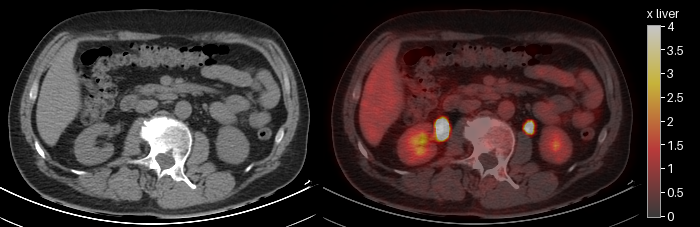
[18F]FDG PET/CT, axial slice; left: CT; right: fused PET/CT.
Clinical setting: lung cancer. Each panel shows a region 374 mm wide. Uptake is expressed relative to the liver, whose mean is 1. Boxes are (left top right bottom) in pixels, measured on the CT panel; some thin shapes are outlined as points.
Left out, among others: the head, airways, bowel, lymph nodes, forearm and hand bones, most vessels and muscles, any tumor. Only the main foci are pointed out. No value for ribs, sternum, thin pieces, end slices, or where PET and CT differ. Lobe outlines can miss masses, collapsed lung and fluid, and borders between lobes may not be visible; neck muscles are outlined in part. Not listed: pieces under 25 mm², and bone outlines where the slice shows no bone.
The slice passes through the abdomen.
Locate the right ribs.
At (35 142 43 156) and (71 170 83 173).
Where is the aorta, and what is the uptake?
At (174 100 191 118); mean uptake 0.7 times the liver's.
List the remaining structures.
Liver: (36 42 80 145); here 1.0 times the whole liver's mean
Vertebra: (134 118 195 188); mean uptake 0.6 times the liver's
Left deep back muscles: (161 178 229 207); mean uptake 0.3 times the liver's
Right deep back muscles: (85 167 152 198); mean uptake 0.3 times the liver's
Pancreas: (136 84 159 95)
Left psoas: (188 133 207 174); mean uptake 0.2 times the liver's
Right psoas: (124 122 139 154); mean uptake 0.4 times the liver's
Right kidney: (74 123 113 164); mean uptake 1.3 times the liver's
Left kidney: (215 127 249 163); mean uptake 1.0 times the liver's
Left rib: (276 133 282 141)
Inferior vena cava: (136 100 157 112)
Increased uptake in or close to the right kidney lies at (90 133 104 153); peak uptake 2.8 times the liver's mean.
There is also increased uptake at (111 116 127 141) and (200 120 211 134) (brightest of these: peak above 4 times the liver's mean, the top of the scale).